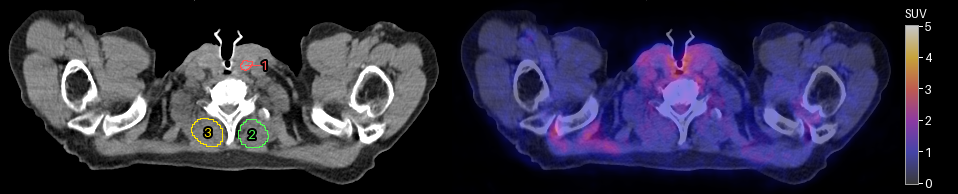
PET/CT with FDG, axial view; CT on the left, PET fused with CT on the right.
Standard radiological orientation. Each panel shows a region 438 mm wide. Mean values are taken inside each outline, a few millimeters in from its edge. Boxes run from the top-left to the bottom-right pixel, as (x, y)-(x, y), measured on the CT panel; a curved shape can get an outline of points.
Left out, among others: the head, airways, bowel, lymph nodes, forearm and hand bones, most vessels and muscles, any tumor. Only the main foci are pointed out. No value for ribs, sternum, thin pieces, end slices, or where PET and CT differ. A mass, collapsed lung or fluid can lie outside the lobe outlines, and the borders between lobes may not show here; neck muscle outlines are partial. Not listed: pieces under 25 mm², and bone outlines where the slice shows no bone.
Level of the lower cervical spine.
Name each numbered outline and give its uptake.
1: left thyroid lobe
2: left deep back muscles (part), SUVmean 1.0
3: right deep back muscles (part), SUVmean 1.2
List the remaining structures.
Right thyroid lobe: (204, 55)-(214, 66)
Left clavicle: (312, 106)-(351, 134); SUVmean 0.6
Right clavicle: (103, 95)-(145, 134); SUVmean 0.9
Left humerus: (350, 65)-(392, 118); SUVmean 0.5
Right humerus: (62, 59)-(97, 113); SUVmean 0.4
Left scapula: (346, 113)-(382, 144); SUVmean 0.6
Right scapula: (69, 109)-(103, 134); SUVmean 0.8
Vertebrae (parts of three levels): (212, 81)-(244, 95) and outline (243, 85) (245, 93) (242, 98) (245, 101) (255, 94) (257, 97) (253, 110) (245, 113) (234, 125) (233, 140) (226, 143) (229, 137) (226, 125) (197, 102) (211, 104) (214, 101) (211, 90) (223, 98) (230, 98) and (260, 108)-(268, 117); SUVmean 0.9